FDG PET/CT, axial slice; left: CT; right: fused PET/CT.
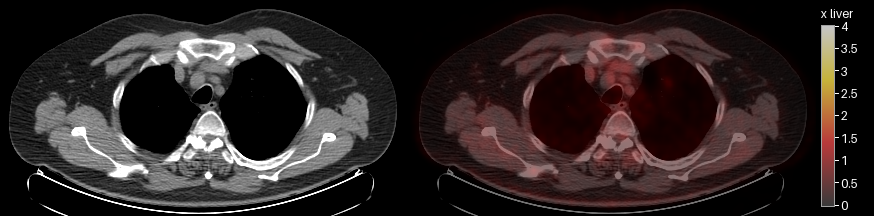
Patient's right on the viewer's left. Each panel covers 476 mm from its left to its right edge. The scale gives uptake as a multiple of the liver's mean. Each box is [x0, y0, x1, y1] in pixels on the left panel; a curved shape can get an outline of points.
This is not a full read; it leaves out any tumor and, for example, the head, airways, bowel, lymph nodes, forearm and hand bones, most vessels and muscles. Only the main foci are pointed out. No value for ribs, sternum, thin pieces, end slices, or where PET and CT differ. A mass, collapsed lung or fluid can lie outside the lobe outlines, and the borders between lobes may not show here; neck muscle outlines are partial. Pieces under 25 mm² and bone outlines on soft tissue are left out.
The slice passes through the chest.
| Structure | Location | Uptake |
|---|---|---|
| left lower lobe | [231, 133, 281, 159] | - |
| left upper lobe | [221, 55, 305, 148] | mean uptake 0.3 times the liver's |
| right upper lobe | [121, 65, 198, 152] | mean uptake 0.3 times the liver's |
| left deep back muscles | [211, 152, 231, 174] | mean uptake 0.4 times the liver's |
| right deep back muscles | [176, 152, 203, 176] | mean uptake 0.3 times the liver's |
| left clavicle | [226, 56, 234, 64] | - |
| right clavicle | [177, 50, 188, 62] | - |
| left scapula | outline 325,133 332,133 335,138 331,141 324,141 318,153 314,156 285,167 279,172 276,179 259,176 261,174 272,175 284,166 314,154 318,150 | - |
| right scapula | outline 75,127 83,127 90,145 114,161 123,165 141,164 146,171 133,169 124,176 112,175 113,163 106,156 91,149 82,136 73,135 72,130 | - |
| sternum | [180, 38, 234, 59] | - |
| vertebrae (parts of two levels) | [195, 112, 224, 134] and [192, 137, 203, 147] and [214, 137, 221, 146] and [184, 150, 194, 157] and [222, 151, 232, 162] and [206, 172, 210, 178] | mean uptake 0.6 times the liver's |
| right ribs | [140, 59, 156, 71] and [113, 84, 122, 106] and [121, 135, 135, 152] and [165, 135, 192, 160] | - |
| left ribs | [287, 65, 302, 85] and [306, 102, 313, 125] and outline 227,143 252,161 267,161 291,148 293,151 275,166 255,169 238,163 | - |